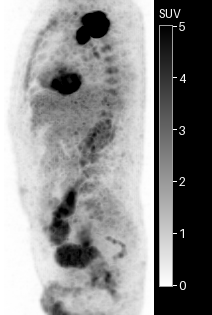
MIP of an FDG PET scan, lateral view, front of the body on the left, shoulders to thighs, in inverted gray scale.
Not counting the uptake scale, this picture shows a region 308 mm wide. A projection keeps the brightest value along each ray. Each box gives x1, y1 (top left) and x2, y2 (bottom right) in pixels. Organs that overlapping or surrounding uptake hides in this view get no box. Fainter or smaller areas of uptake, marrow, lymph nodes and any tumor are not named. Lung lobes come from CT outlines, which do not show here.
The heart is at x1=35 y1=50 x2=97 y2=96, peak above SUV 5, the top of the scale. The urinary bladder is at x1=53 y1=239 x2=103 y2=272, peak above SUV 5, the top of the scale. Kidney region, x1=75 y1=116 x2=114 y2=168, peak SUV 4.8 in this picture.
Increased uptake at the level of the chest covers x1=76 y1=10 x2=111 y2=38 (peak above SUV 5, the top of the scale). There is a focus of increased uptake at the level of the pelvis (peak SUV 4.9 in this picture), at x1=81 y1=239 x2=90 y2=248. Focal uptake at the level of the chest, at x1=91 y1=46 x2=100 y2=59: peak SUV 3.8 in this picture.
Further increased uptake at x1=50 y1=190 x2=76 y2=237 (peak above SUV 5, the top of the scale) lies outside the named organs, though on this projection it may overlap them.